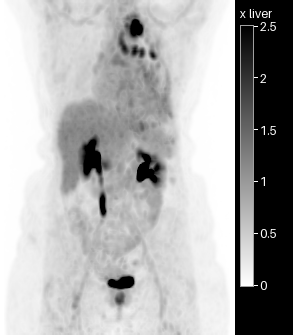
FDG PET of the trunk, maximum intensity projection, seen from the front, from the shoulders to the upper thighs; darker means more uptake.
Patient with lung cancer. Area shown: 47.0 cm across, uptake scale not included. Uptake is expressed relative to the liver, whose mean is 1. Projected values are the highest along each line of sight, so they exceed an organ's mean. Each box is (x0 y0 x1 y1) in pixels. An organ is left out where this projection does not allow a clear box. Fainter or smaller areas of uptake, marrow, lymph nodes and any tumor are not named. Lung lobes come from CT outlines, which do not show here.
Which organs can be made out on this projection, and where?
[{"structure": "liver", "location": "(57 100 151 198)", "uptake": "projected value about 1.1 x the liver's mean"}, {"structure": "right kidney", "location": "(71 135 103 188)", "uptake": "peak above 2.5 times the liver's mean, the top of the scale"}, {"structure": "left kidney", "location": "(132 144 168 193)", "uptake": "peak above 2.5 times the liver's mean, the top of the scale"}, {"structure": "urinary bladder", "location": "(103 274 134 290)", "uptake": "peak above 2.5 times the liver's mean, the top of the scale"}]
There is a focus of increased uptake in the chest, left of the midline (peak above 2.5 times the liver's mean, the top of the scale), at (123 14 143 40). There is a focus of increased uptake in the chest, left of the midline (peak above 2.5 times the liver's mean, the top of the scale), at (130 44 144 58). There is a focus of increased uptake in the chest, left of the midline (peak uptake 2.4 times the liver's mean), at (149 49 156 59). A focus of increased uptake lies in the chest, left of the midline, at (117 32 129 55); peak uptake 2.3 times the liver's mean.
Further areas of uptake project over the abdomen or pelvis at (98 192 106 215); peak above 2.5 times the liver's mean, the top of the scale.